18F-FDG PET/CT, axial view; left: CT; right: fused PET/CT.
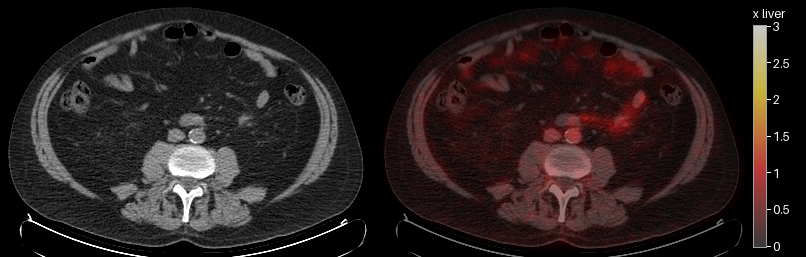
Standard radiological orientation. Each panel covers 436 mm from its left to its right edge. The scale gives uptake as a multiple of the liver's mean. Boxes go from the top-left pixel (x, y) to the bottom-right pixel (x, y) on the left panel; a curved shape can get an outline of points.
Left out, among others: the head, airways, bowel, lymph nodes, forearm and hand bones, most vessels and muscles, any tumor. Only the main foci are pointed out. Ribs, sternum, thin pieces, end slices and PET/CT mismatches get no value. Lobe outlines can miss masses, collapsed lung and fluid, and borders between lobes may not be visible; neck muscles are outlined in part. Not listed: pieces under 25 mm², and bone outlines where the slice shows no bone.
Abdominal level.
Structures:
Aorta: (188, 128) to (205, 142); mean uptake 0.8 times the liver's
Inferior vena cava: (168, 128) to (185, 141)
Left deep back muscles: (193, 196) to (246, 229); mean uptake 0.2 times the liver's
Right deep back muscles: (126, 193) to (180, 227); mean uptake 0.3 times the liver's
Left psoas: (216, 148) to (236, 184); mean uptake 0.3 times the liver's
Right psoas: (143, 143) to (167, 180); mean uptake 0.3 times the liver's
Vertebra: (169, 148) to (214, 178) and outline (176, 185) (187, 194) (198, 188) (202, 190) (200, 195) (194, 196) (190, 201) (186, 221) (182, 219) (184, 214) (182, 198) (173, 191)